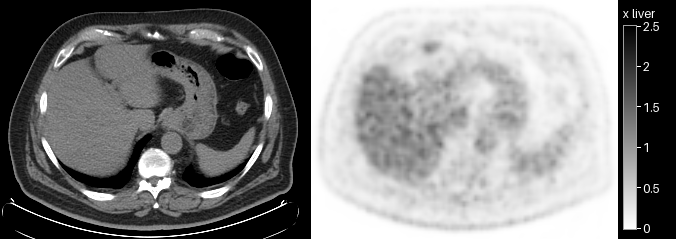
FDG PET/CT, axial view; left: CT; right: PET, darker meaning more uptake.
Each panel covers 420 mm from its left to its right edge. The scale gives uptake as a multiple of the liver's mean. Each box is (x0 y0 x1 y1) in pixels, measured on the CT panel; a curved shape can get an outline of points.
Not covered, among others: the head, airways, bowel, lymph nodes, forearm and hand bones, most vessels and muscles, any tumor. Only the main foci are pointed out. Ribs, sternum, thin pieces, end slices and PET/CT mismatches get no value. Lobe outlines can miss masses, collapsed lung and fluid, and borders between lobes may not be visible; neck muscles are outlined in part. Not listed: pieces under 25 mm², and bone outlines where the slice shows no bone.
Lower chest and upper abdomen.
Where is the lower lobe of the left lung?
Outline 243,163 245,165 236,174 210,186 196,187 183,178 185,169 189,166 197,174 205,177 219,177 232,172.
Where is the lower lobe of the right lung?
Outline 146,135 149,135 149,138 139,151 130,176 121,187 91,186 73,177 61,165 73,172 90,177 115,176 128,164 137,143.
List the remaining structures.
IVC: (132 121 146 131)
Stomach with its contents: (146 50 217 138); about 0.7 x liver
Right ribs: (54 50 68 66) and (41 93 45 112) and (42 139 58 168) and (80 188 113 199)
Left ribs: (248 49 262 69) and (265 96 271 118) and (246 145 261 169) and (200 188 226 197)
Aorta: (161 132 182 153); about 0.9 x liver
Spleen: (196 128 255 174); about 0.8 x liver
Right paraspinal muscles: (113 193 151 210); about 0.5 x liver
Vertebrae (parts of two levels): (139 152 166 176) and (159 178 169 183) and outline 167,182 169,182 168,186 160,189 155,197 147,189 138,190 141,183 155,188 160,184
Left paraspinal muscles: (159 192 196 211); about 0.4 x liver
Liver: (47 44 160 175); here 1.0 times the whole liver's mean